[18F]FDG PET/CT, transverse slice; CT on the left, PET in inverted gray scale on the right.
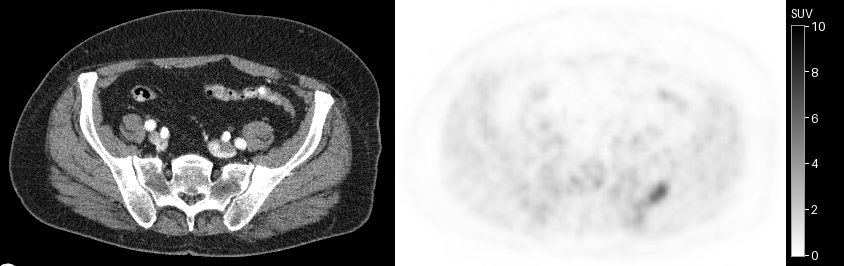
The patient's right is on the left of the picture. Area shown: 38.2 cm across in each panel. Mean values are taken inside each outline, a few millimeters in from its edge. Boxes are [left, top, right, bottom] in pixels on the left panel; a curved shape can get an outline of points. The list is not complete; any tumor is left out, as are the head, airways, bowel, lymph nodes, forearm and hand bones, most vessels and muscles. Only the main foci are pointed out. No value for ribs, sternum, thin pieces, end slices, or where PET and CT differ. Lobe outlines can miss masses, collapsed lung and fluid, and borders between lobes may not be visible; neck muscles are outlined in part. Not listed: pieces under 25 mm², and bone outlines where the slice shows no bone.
Pelvic level.
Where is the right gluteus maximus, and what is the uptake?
Outline 51,169 124,213 128,228 114,228 66,205 49,180; SUVmean 0.8.
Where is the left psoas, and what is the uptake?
At [243, 121, 271, 149]; SUVmean 1.0.
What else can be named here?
Right ilium: outline 88,72 96,73 91,90 94,129 112,155 117,158 130,156 134,177 154,209 153,223 147,228 129,212 111,169 83,132 80,123 82,90 78,76; SUVmean 1.4
Right gluteus minimus: [72, 92, 88, 148]
Left iliac artery: [235, 139, 245, 149]
Right iliopsoas: [92, 102, 144, 155]; SUVmean 0.9
Left deep back muscles: [197, 213, 222, 234]; SUVmean 0.9
Left gluteus medius: outline 336,119 344,124 348,136 348,163 344,174 287,202 266,206 271,193 288,176 322,155 328,146 332,122; SUVmean 1.1
Right iliac vein: [149, 132, 161, 145]
Right iliac artery: [145, 119, 154, 131]
Sacrum: [134, 155, 251, 226]; SUVmean 1.7
Right deep back muscles: [157, 210, 184, 234]; SUVmean 0.7
Right gluteus medius: outline 58,104 65,107 77,145 116,182 119,192 116,197 92,188 52,158 48,148 48,124 52,110; SUVmean 1.1
Left iliac vein: [209, 142, 236, 157]
Left iliacus: outline 309,106 315,110 315,120 298,151 278,165 263,163 260,156 279,146 296,131; SUVmean 1.0
Left gluteus maximus: [251, 193, 336, 235]; SUVmean 0.8
Left ilium: outline 316,90 331,96 318,145 267,193 241,228 229,229 225,223 226,212 239,202 240,196 251,185 255,167 281,167 302,148 311,134 316,120; SUVmean 1.7 outside the focus
There is a focus of increased uptake in the left ilium (peak SUV 6.1 in this picture), at [255, 185, 270, 201].